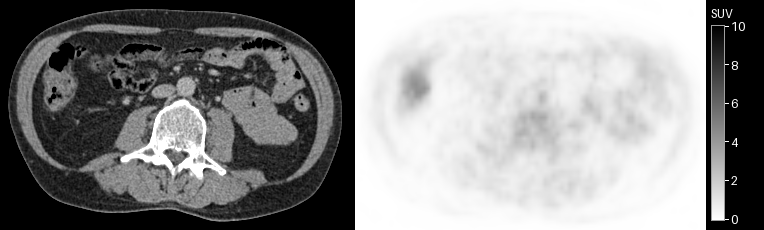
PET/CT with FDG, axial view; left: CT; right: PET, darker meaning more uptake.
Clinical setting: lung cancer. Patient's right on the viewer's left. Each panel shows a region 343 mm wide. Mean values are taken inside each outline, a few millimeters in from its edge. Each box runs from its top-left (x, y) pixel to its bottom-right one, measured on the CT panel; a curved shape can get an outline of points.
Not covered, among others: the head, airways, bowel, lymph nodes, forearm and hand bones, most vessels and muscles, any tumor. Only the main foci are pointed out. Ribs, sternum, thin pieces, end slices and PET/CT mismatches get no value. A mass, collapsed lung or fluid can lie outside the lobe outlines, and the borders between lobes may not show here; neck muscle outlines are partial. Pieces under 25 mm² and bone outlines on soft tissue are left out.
Abdomen.
On this slice:
Aorta: (176, 77) to (195, 96); SUVmean 1.5
Inferior vena cava: (151, 84) to (173, 97); SUVmean 1.1
Left deep back muscles: (179, 172) to (243, 206); SUVmean 1.1
Right deep back muscles: (99, 163) to (167, 200); SUVmean 0.9
Left psoas: (208, 109) to (232, 160); SUVmean 1.4
Right psoas: (118, 109) to (147, 148); SUVmean 1.1
Vertebra: (122, 100) to (224, 177); SUVmean 2.3
There is also increased uptake at (56, 80) to (69, 95) (peak SUV 4.3 in this picture), outside the named organs.